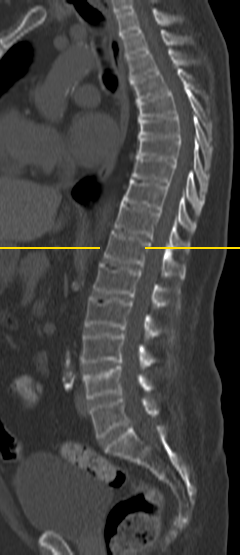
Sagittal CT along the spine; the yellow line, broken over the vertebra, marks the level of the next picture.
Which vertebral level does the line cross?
Level: T12.
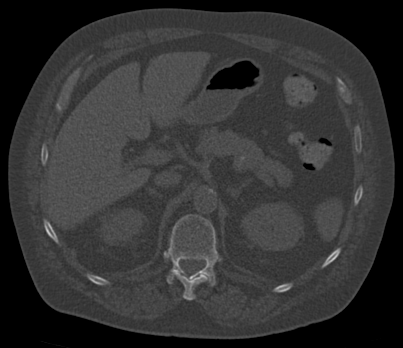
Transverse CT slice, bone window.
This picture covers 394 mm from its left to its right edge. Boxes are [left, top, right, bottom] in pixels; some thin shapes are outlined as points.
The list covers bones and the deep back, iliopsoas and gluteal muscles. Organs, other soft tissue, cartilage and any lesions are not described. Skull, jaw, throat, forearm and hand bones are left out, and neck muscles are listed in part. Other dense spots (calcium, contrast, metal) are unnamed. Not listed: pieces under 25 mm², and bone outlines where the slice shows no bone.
Anatomy:
- Part of T11: [176, 274, 206, 299]
- T12: [167, 214, 217, 285]
- Left rib 8: [355, 125, 360, 150]
- Left rib 9: [355, 185, 362, 204]
- Left rib 10: [323, 248, 340, 267]
- Left rib 11: [273, 283, 292, 292]
- Right rib 9: [41, 143, 48, 164]
- Right rib 10: [42, 219, 57, 242]
- Right rib 11: [86, 273, 108, 284]
- Left paraspinal muscles: [198, 283, 266, 319]
- Right paraspinal muscles: [110, 280, 177, 315]